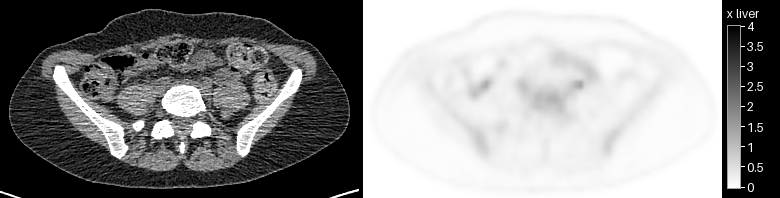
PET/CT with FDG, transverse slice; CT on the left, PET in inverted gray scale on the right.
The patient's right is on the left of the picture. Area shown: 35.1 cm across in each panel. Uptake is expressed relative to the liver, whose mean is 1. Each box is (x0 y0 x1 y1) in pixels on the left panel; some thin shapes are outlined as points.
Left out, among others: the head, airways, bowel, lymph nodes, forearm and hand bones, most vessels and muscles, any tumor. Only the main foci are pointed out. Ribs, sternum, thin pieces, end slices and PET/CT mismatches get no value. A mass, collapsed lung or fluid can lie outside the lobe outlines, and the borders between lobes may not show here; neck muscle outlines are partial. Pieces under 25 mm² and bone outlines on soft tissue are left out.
Level of the iliac crests.
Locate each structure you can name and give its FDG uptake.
Outlined structures:
Left iliac artery: (205 78 212 87)
Right iliac artery: (157 77 169 83)
Left iliac vein: (193 80 210 96)
Right iliac vein: (154 83 167 94)
Left deep back muscles: (188 140 233 170); mean uptake 0.2 times the liver's
Right deep back muscles: (131 137 178 170); mean uptake 0.2 times the liver's
Left gluteus medius: outline 287,100 292,100 289,113 270,133 256,139 260,126
Right gluteus medius: outline 57,89 101,131 106,140 104,145 94,142 65,116 54,96; mean uptake 0.2 times the liver's
Left psoas: (211 81 247 111); mean uptake 0.3 times the liver's
Left iliacus: (243 104 263 120)
Right psoas: (117 84 155 113); mean uptake 0.2 times the liver's
Right iliacus: (85 98 116 119)
Left ilium: outline 294,68 301,69 298,87 258,126 250,140 249,151 240,156 236,148 237,131 276,99; mean uptake 0.5 times the liver's
Right ilium: outline 56,64 62,64 73,90 90,108 121,126 122,139 127,146 121,159 111,153 103,132 54,80; mean uptake 0.6 times the liver's
Sacrum: (133 120 144 130) and (153 121 167 130)
Vertebra: (162 86 204 116) and (159 126 172 137) and (191 126 207 137); mean uptake 0.9 times the liver's